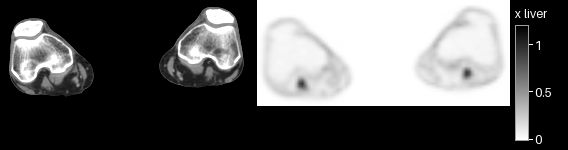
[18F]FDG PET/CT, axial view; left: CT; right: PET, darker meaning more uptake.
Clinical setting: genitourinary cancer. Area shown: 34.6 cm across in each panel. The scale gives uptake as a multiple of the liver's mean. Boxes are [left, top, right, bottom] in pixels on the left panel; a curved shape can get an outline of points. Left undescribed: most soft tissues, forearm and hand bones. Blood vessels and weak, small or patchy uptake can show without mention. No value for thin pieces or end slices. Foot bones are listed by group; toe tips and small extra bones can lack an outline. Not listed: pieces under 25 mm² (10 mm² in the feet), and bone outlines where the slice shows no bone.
Level of the knees.
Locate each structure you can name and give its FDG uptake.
Left femur, [178, 24, 239, 68], mean uptake 0.1 times the liver's. Right femur, [12, 34, 72, 81], mean uptake 0.1 times the liver's. Left patella [206, 9, 232, 23]: mean uptake 0.1 times the liver's. The right patella is at [14, 21, 42, 36], mean uptake 0.1 times the liver's.